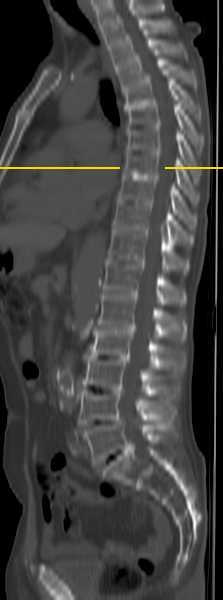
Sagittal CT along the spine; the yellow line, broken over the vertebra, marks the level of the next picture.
The slice is at T8.
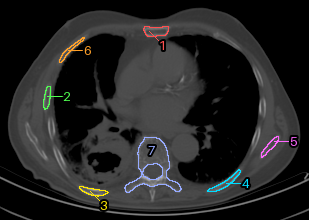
CT, axial slice, bone window.
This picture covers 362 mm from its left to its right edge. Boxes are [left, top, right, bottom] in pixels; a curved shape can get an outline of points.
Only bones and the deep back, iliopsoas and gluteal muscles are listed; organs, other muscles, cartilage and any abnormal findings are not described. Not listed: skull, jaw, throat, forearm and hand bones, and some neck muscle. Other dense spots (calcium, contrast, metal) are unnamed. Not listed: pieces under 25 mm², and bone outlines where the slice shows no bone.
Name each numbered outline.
1: sternum
2: right rib 5
3: right rib 8
4: left rib 8
5: left scapula
6: right rib 4
7: T8
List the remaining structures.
Part of T7: [150, 188, 154, 200]
Left rib 4: [221, 37, 238, 49]
Left rib 5: [253, 67, 262, 85]
Left rib 6: [259, 99, 265, 116]
Left rib 7: [251, 128, 259, 151]
Right rib 6: [48, 119, 54, 139]
Right rib 7: [54, 148, 67, 175]
Right scapula: [25, 123, 46, 159]
Left paraspinal muscles: [156, 187, 189, 199]
Right paraspinal muscles: [117, 187, 148, 201]